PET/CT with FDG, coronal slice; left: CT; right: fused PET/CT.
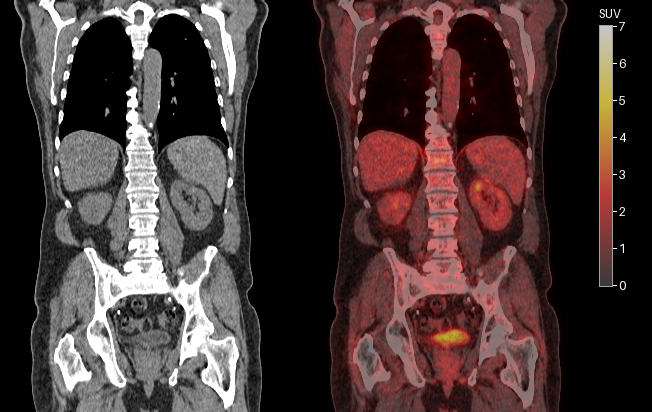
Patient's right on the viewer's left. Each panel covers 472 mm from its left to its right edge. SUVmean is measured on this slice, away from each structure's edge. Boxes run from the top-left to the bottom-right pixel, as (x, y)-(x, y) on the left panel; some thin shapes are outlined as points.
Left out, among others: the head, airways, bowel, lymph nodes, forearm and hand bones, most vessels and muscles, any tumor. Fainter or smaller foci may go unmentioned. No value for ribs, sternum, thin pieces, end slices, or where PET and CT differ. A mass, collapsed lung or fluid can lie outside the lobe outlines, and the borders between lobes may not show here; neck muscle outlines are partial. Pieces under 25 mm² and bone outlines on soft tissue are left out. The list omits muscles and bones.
The plane lies in the back part of the trunk.
Urinary bladder (136, 330)-(169, 344): peak SUV 4.9 in this picture. The left kidney is at (169, 180)-(212, 229), SUVmean 2.3, above the liver. The right kidney is at (77, 191)-(111, 224), SUVmean 2.1, similar to the liver. Liver, (59, 131)-(118, 190), SUVmean 2.0. Left lower lobe, (157, 56)-(227, 151), SUVmean 0.4, well below the liver. Right lower lobe, (59, 62)-(131, 147), SUVmean 0.3, well below the liver. Left upper lobe, (149, 15)-(209, 66), SUVmean 0.4, well below the liver. Right upper lobe, (73, 19)-(130, 65), SUVmean 0.4, well below the liver. Spleen, (167, 135)-(226, 205), SUVmean 1.8, similar to the liver. Aorta (143, 49)-(161, 126): SUVmean 1.6, below the liver.
On PET there is increased uptake at (178, 185)-(179, 188), in or next to the left kidney (peak SUV 4.3 in this picture).